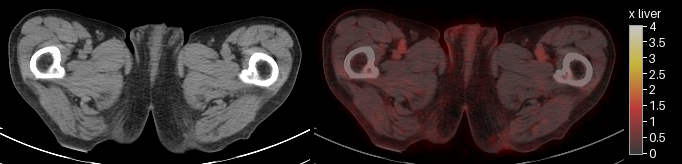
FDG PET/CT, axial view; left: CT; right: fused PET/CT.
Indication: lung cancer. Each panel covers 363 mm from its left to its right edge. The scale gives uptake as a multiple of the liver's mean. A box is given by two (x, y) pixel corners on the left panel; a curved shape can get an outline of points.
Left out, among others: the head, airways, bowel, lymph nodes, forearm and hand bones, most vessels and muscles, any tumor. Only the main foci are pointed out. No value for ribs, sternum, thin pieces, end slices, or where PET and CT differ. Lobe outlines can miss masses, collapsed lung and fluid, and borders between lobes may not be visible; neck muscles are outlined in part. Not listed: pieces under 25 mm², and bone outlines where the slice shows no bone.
Upper thighs.
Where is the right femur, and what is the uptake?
At (30, 46)-(64, 78); mean uptake 0.3 times the liver's.
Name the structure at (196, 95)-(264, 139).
Left gluteus maximus, mean uptake 0.3 times the liver's.
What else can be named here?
Right gluteus maximus: (36, 87)-(104, 137); mean uptake 0.3 times the liver's
Left femur: (240, 53)-(278, 86); mean uptake 0.2 times the liver's